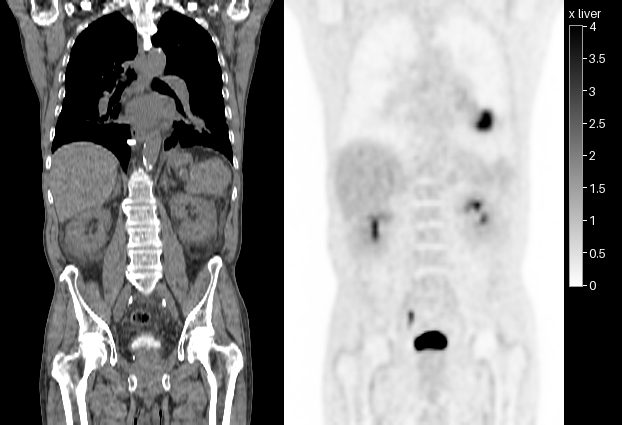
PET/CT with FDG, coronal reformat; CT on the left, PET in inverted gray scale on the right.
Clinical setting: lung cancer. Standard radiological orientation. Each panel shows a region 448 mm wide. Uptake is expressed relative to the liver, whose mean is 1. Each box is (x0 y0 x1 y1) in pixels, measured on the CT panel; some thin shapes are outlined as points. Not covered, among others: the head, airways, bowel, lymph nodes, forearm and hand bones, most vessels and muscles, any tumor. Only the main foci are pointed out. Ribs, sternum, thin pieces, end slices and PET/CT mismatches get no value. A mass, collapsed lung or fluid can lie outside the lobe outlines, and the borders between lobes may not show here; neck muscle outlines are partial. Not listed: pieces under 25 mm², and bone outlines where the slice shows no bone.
The plane lies in the middle of the trunk.
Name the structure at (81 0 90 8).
Right clavicle.
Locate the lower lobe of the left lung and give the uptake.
At (164 69 231 161) and (180 106 186 118); about 0.3 x liver.
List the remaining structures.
Right adrenal: (108 178 121 199)
Right iliac bone and acetabulum: outline 66,266 74,266 77,269 76,283 78,293 86,305 92,309 94,315 98,316 110,331 116,353 114,365 111,365 110,353 106,352 98,343 82,343 79,340 80,325 75,315 73,297 67,281 60,280 60,275 65,271; about 0.5 x liver
Left iliac vein: outline 158,281 160,284 165,284 166,290 171,294 171,299 177,312 176,321 172,318 165,300 162,296 159,296 156,290; about 0.7 x liver
Left femur: (188 334 242 424); about 0.3 x liver
Spleen: (186 159 231 193); about 0.8 x liver
Liver: (51 144 118 221); here 1.0 times the whole liver's mean
Right femur: (52 341 106 424); about 0.4 x liver
Left iliopsoas muscle: outline 158,206 162,206 172,233 176,237 176,243 184,266 186,290 191,290 199,272 206,272 209,275 204,293 191,311 184,311 180,300 177,299 172,287 166,280 162,219 158,215; about 0.4 x liver
Upper lobe of the right lung: (65 12 135 93); about 0.2 x liver
Left gluteus medius: (220 269 239 340); about 0.4 x liver
Left kidney: (171 194 215 240); about 1.1 x liver
Right humerus: (31 0 58 24); about 0.2 x liver
Left ribs: (163 0 182 11) and (155 12 158 18) and (196 19 207 27) and (213 37 218 46) and (218 56 223 65) and (222 75 227 83) and (222 91 228 99) and (225 106 231 118) and (229 131 233 143) and (233 156 237 168) and (232 187 236 199)
Lower lobe of the right lung: (52 91 130 171); about 0.3 x liver
Right gluteus medius: (47 284 67 358); about 0.5 x liver
Stomach with its contents: (169 153 191 168)
Vertebrae (parts of 9 levels): (120 0 157 15) and (136 16 154 30) and (140 31 151 46) and (131 169 147 180) and (124 181 154 202) and (124 206 158 224) and (128 225 161 246) and (128 250 161 268) and (126 272 160 293); about 0.7 x liver
Bladder: (131 337 158 355); peak above the display maximum of 4 x liver
Right ribs: (103 0 121 15) and (77 22 87 30) and (67 41 73 49) and (63 56 68 65) and (59 75 64 80) and (59 91 64 99) and (55 106 61 115) and (50 128 54 140) and (46 156 50 168) and (48 191 52 202)
Right gluteus minimus: (61 297 77 352); about 0.4 x liver
Left ischiopubic ramus: (161 375 169 390)
Left clavicle: (188 3 195 8)
Right scapula: (63 3 72 15); about 0.5 x liver
Pulmonary artery: (167 78 187 102); about 0.7 x liver
Left gluteus minimus: (211 297 228 343); about 0.4 x liver
Right iliopsoas muscle: outline 119,212 123,219 126,258 118,293 113,300 107,321 103,321 102,318 98,318 96,312 90,308 81,296 78,278 83,278 86,284 94,284 97,290 101,294 103,293 103,262 112,240; about 0.5 x liver
Right ischiopubic ramus: (128 375 136 390)
Left atrium: (127 97 157 124); about 0.7 x liver
Upper lobe of the left lung: (152 12 219 77); about 0.2 x liver
Left adrenal: (161 172 171 186)
Aorta: (143 131 160 168) and (149 50 165 74); about 0.7 x liver
Left scapula: (209 6 216 11)
Right iliac vein: (114 284 130 321); about 0.8 x liver
Left humerus: (227 0 248 21); about 0.2 x liver
Left iliac bone and acetabulum: outline 214,256 219,256 221,265 213,291 210,312 210,324 213,333 210,333 209,336 196,336 192,343 186,343 183,347 184,358 178,358 177,350 186,319 205,296 211,277 208,262; about 0.4 x liver
Right kidney: (65 209 110 255); about 1.2 x liver
On PET there is increased uptake at (183 200 197 208) and (196 216 202 221), in or next to the left kidney (brightest of these: up to 3.8 x liver). On PET there is increased uptake at (87 219 94 240), in or next to the right kidney (up to 3.6 x liver).
Focal uptake in the left lung field, in or next to the lower lobe of the left lung, at (189 109 210 130): peak above the display maximum of 4 x liver.
There is increased uptake outside the named organs at (125 312 129 321) (up to 3.1 x liver).